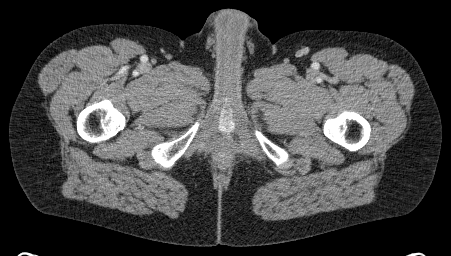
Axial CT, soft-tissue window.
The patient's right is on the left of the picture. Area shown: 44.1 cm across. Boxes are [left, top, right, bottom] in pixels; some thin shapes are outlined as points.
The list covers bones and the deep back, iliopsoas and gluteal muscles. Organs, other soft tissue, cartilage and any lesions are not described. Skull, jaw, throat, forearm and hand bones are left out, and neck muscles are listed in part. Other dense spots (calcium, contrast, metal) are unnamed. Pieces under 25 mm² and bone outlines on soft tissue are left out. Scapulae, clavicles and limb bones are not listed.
Pelvis.
The left hip bone is at outline 256,128 272,144 287,151 288,160 284,164 277,166 266,155 254,133. The right hip bone is at outline 199,119 201,123 195,135 171,166 165,167 154,161 152,147 175,141. The left gluteus maximus is at [257, 162, 375, 218]. Right gluteus maximus at [66, 151, 184, 212]. The right iliopsoas is at [109, 85, 122, 103].